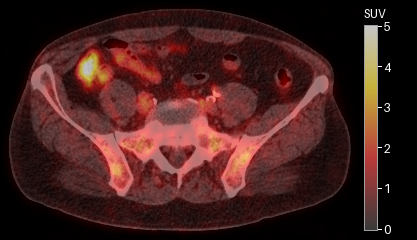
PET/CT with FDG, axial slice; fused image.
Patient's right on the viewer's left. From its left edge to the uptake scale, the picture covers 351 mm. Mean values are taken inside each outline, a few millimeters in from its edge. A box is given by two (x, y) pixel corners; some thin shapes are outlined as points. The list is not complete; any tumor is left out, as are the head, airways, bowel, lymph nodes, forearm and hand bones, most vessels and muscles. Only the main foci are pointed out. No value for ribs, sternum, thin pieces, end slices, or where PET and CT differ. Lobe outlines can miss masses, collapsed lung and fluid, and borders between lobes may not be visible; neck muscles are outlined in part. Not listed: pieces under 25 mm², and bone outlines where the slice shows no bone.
Pelvic level.
The left iliac artery is at (213, 87)-(220, 96). The right iliac artery is at (138, 91)-(148, 98). Left iliac vein: (199, 99)-(217, 115). Right iliac vein at (136, 99)-(149, 112). The left deep back muscles are at (184, 170)-(217, 201), SUVmean 0.8. Right deep back muscles (135, 170)-(172, 203): SUVmean 0.8. Left gluteus maximus (250, 170)-(297, 193): SUVmean 0.6. Right gluteus maximus, (56, 167)-(106, 196), SUVmean 0.5. Left gluteus medius (250, 96)-(325, 173): SUVmean 0.8. Right gluteus medius, outline (35, 96) (40, 96) (62, 123) (103, 156) (108, 165) (106, 172) (93, 172) (45, 146) (33, 129) (32, 100), SUVmean 0.7. Left psoas, (218, 83)-(254, 121), SUVmean 0.8. Left iliacus, (245, 102)-(294, 133), SUVmean 0.7. Right iliopsoas, (59, 80)-(135, 132), SUVmean 0.8. Left ilium outline (321, 74) (328, 79) (328, 87) (316, 93) (294, 118) (261, 143) (244, 170) (243, 187) (234, 196) (227, 196) (221, 176) (242, 136) (260, 136) (271, 130) (295, 109): SUVmean 1.8. Right ilium, outline (42, 63) (51, 65) (55, 90) (63, 109) (87, 130) (114, 136) (132, 174) (131, 184) (123, 196) (110, 186) (109, 162) (98, 145) (62, 118) (44, 94) (33, 86) (33, 73), SUVmean 1.6. Sacrum (115, 116)-(238, 184): SUVmean 1.7.
Further areas of uptake in the abdomen or pelvis: (82, 59)-(93, 75); peak above SUV 5, the top of the scale.